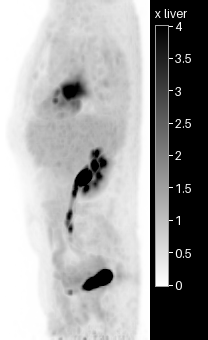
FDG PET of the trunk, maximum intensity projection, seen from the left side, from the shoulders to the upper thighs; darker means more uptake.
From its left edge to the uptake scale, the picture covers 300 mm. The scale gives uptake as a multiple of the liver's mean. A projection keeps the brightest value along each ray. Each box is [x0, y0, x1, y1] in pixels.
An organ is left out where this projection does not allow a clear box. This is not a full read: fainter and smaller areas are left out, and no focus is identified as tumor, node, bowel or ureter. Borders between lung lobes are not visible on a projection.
The heart is at [32, 79, 86, 123], peak uptake 2.6 times the liver's mean. Liver, [23, 112, 123, 190], projected value about 1.1 x the liver's mean. Urinary bladder [60, 272, 105, 295]: peak above 4 times the liver's mean, the top of the scale. Kidney region [75, 144, 116, 200]: peak above 4 times the liver's mean, the top of the scale.
An area of increased uptake lies at the level of the chest, covering [59, 69, 91, 101]; peak above 4 times the liver's mean, the top of the scale.
Further areas of uptake project over the abdomen or pelvis at [97, 267, 113, 285], [65, 209, 73, 228] and [68, 224, 73, 233]; highest among them: peak above 4 times the liver's mean, the top of the scale.